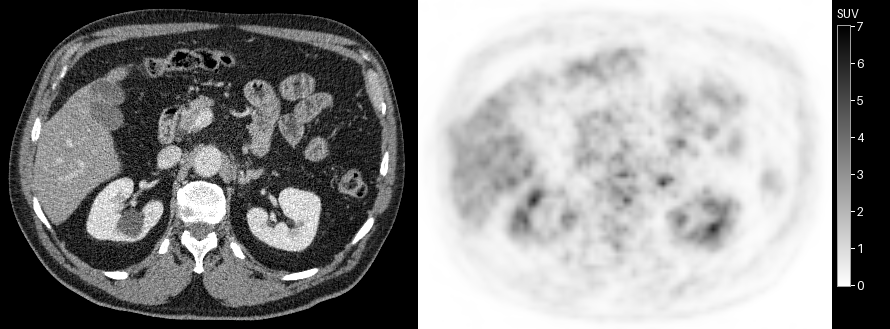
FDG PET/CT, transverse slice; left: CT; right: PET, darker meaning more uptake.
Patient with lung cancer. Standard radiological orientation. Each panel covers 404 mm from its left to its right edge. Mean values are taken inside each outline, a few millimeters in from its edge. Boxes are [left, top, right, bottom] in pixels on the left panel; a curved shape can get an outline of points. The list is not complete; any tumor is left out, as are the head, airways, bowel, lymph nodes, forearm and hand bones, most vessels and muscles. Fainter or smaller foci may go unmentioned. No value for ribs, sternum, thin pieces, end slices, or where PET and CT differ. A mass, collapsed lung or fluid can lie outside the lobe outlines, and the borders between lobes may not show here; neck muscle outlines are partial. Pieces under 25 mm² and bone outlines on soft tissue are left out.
Abdominal level.
The left adrenal gland is at [238, 168, 263, 184]. Gallbladder, [90, 80, 123, 128], SUVmean about 0.9, below the liver. Left kidney [247, 188, 320, 250]: SUVmean about 2.7, above the liver. Right kidney [87, 177, 163, 241]: SUVmean about 2.4, similar to the liver. Liver [33, 82, 120, 224] and [99, 66, 128, 82]: SUVmean about 2.2. Pancreas [180, 96, 212, 130]: SUVmean about 1.6, below the liver. Aorta, [193, 146, 220, 176], SUVmean about 2.0, similar to the liver. Inferior vena cava, [156, 146, 182, 167], SUVmean about 2.3, similar to the liver. The portal and splenic vein is at [195, 109, 212, 127]. The left deep back muscles are at [206, 251, 275, 302], SUVmean about 0.7. Right deep back muscles [116, 253, 189, 299]: SUVmean about 0.7. Vertebrae (parts of two levels), [178, 182, 224, 223] and [181, 231, 189, 243] and [210, 233, 216, 247] and [185, 237, 212, 272], SUVmean about 2.3. Right ribs at [32, 119, 40, 138] and [33, 197, 49, 225] and [159, 239, 169, 253] and [104, 273, 126, 278]. Left ribs: [381, 152, 388, 173] and [353, 217, 372, 241] and [230, 243, 243, 258] and [284, 268, 317, 279].
On PET there is increased uptake at [289, 221, 303, 235], in or next to the left kidney (peak SUV 5.9 in this picture). Increased uptake in or close to the right kidney lies at [104, 216, 108, 223] and [111, 192, 121, 205]; highest among them: peak SUV 5.8 in this picture.